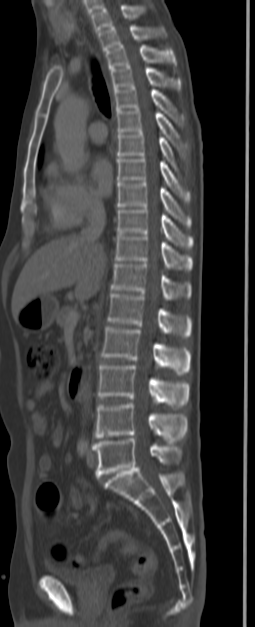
CT, side view through the middle of the spine, bone window.
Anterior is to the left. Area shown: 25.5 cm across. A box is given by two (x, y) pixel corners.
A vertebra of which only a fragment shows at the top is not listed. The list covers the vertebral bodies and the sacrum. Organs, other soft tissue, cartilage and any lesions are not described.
Vertebral levels from the top down:
C7: (86, 0)-(102, 9) (only partly shown)
T1: (93, 12)-(110, 27)
T2: (100, 30)-(118, 47)
T3: (106, 48)-(127, 65)
T4: (111, 69)-(133, 86)
T5: (116, 90)-(136, 107)
T6: (117, 111)-(141, 131)
T7: (119, 135)-(144, 155)
T8: (119, 159)-(145, 179)
T9: (118, 186)-(147, 206)
T10: (117, 210)-(147, 233)
T11: (116, 237)-(147, 260)
T12: (112, 264)-(147, 290)
L1: (108, 294)-(142, 323)
L2: (103, 328)-(138, 358)
L3: (100, 366)-(135, 395)
L4: (97, 405)-(133, 435)
L5: (98, 439)-(135, 473)
Sacrum and coccyx: (106, 465)-(194, 614)